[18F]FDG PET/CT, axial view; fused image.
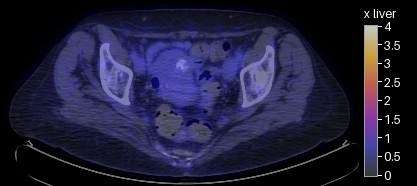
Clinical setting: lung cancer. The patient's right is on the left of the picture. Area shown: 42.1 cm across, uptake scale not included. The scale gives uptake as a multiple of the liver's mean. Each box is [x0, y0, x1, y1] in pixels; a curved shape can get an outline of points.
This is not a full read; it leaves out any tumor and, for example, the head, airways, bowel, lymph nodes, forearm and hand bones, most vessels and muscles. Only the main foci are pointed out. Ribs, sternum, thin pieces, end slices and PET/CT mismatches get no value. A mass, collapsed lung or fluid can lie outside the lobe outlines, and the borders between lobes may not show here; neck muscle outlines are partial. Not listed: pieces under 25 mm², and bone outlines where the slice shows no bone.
Pelvic level.
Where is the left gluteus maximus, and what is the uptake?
Outline 302,96 305,97 305,106 297,119 277,125 226,152 217,153 214,150 221,138 233,129 276,105; mean uptake 0.3 times the liver's.
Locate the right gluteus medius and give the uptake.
At [55, 41, 87, 97]; mean uptake 0.5 times the liver's.
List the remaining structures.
Right external iliac or femoral vein: [135, 59, 144, 73]
Left iliopsoas: [241, 34, 271, 64]; mean uptake 0.3 times the liver's
Left external iliac or femoral vein: [223, 59, 235, 80]
Right gluteus maximus: outline 61,92 112,111 127,121 159,156 149,155 93,127 69,119 61,110; mean uptake 0.3 times the liver's
Left external iliac or femoral artery: [234, 52, 241, 64]
Left gluteus minimus: [267, 45, 289, 99]; mean uptake 0.3 times the liver's
Right iliopsoas: [99, 30, 131, 67]; mean uptake 0.4 times the liver's
Right ilium and acetabulum: [100, 43, 131, 104]; mean uptake 0.6 times the liver's
Right external iliac or femoral artery: [131, 52, 137, 60]
Left ilium and acetabulum: [241, 46, 274, 107]; mean uptake 0.5 times the liver's
Coccyx or lowest sacrum: outline 156,145 165,151 183,150 194,154 203,152 190,159 189,164 187,164 185,161 180,161 162,153 156,148
Left gluteus medius: [278, 44, 310, 99]; mean uptake 0.3 times the liver's
Right gluteus minimus: [80, 39, 104, 94]; mean uptake 0.4 times the liver's